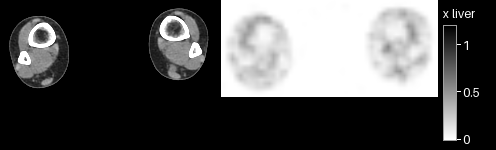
PET/CT with FDG, axial view; left: CT; right: PET, darker meaning more uptake.
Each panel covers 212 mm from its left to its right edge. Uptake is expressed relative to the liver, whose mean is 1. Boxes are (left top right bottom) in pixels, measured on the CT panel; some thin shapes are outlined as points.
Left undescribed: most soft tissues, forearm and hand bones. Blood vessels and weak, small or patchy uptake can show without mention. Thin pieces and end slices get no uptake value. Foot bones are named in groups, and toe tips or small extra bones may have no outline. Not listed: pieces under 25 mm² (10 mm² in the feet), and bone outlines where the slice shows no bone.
Lower legs.
The left fibula is at (189 42 201 57). Right fibula at (18 51 30 64). Left tibia, (159 15 189 41), mean uptake 0.1 times the liver's. The right tibia is at (28 22 55 47), mean uptake 0.1 times the liver's.